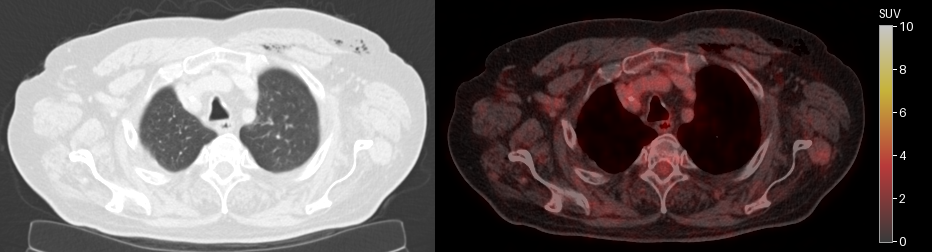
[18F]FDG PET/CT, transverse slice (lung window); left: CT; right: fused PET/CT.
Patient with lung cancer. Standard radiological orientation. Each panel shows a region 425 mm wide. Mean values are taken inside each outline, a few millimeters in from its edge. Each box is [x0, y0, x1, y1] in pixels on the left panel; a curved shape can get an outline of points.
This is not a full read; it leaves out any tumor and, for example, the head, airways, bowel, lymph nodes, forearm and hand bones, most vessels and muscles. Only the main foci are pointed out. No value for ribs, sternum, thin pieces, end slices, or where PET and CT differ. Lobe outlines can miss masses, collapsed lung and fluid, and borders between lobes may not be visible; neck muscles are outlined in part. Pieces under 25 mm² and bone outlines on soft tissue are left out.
Lower neck and top of the chest.
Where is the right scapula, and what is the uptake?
Outline 79,150 90,153 96,172 104,180 119,188 141,192 150,206 146,209 129,199 120,211 108,209 113,192 94,176 86,163 70,158 72,152; mean SUV 1.0.
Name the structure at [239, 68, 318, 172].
Upper lobe of the left lung, mean SUV 0.5.
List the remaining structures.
Left scapula: outline 359,140 370,140 372,144 356,153 352,172 329,189 327,193 329,205 309,212 307,206 317,202 335,181 343,178 351,170 355,143
Sternum: [184, 47, 249, 72]
Vertebrae (parts of two levels): [210, 134, 240, 147] and outline 212,150 235,151 240,157 238,167 241,172 251,176 232,185 224,199 226,212 222,212 218,190 201,176 210,169; mean SUV 1.4
Upper lobe of the right lung: [139, 87, 215, 172]; mean SUV 0.5
Left paraspinal muscles: [230, 184, 266, 210]; mean SUV 0.8
Right ribs: [158, 68, 171, 84] and [145, 85, 155, 100] and [124, 121, 137, 149] and [199, 150, 207, 162] and [136, 168, 168, 184]
Left ribs: outline 299,68 305,68 321,85 323,98 318,98 315,95 304,77 296,70 and outline 327,139 329,139 328,147 317,169 306,178 295,180 306,170 307,165 313,160 and [242, 152, 252, 166]
Right paraspinal muscles: [181, 182, 218, 213]; mean SUV 0.8